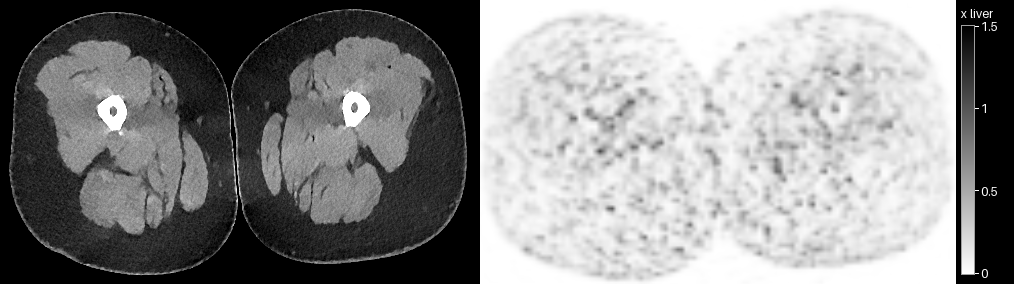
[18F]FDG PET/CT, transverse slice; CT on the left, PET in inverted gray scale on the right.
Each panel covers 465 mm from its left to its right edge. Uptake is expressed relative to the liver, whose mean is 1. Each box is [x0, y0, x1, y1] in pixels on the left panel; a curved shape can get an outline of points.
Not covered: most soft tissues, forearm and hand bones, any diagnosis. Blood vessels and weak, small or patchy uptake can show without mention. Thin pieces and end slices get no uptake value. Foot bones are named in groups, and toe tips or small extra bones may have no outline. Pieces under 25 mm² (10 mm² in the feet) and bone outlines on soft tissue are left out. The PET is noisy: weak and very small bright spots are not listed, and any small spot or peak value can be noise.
The slice passes through the thighs.
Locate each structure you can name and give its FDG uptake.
| Structure | Location | Uptake |
|---|---|---|
| left femur | [342, 90, 370, 126] | about 0.2 x liver |
| right femur | [98, 95, 126, 129] | about 0.3 x liver |